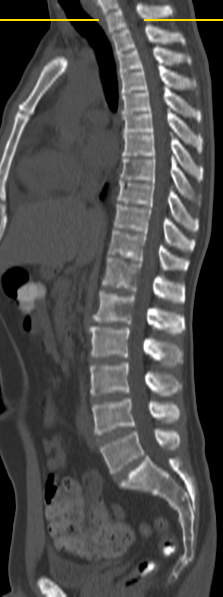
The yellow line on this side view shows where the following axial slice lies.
The line crosses the T1 vertebral body.
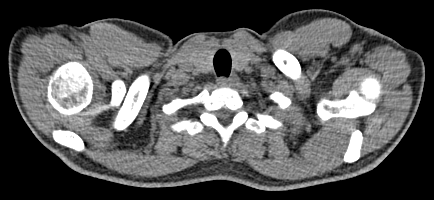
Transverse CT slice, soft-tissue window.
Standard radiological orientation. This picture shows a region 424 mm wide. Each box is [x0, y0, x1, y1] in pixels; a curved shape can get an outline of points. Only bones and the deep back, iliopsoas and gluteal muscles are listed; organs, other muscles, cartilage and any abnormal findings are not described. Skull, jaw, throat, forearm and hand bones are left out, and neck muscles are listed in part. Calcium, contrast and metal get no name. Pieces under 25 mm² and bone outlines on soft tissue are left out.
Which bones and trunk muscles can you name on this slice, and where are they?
Structures:
- T1 vertebra: [205, 89, 241, 109] and outline 201,115 205,118 215,118 222,127 229,126 235,118 244,118 244,120 232,130 231,136 224,145 218,130 202,122
- Part of T2: [245, 118, 264, 131] and [188, 121, 201, 133] and [235, 112, 246, 119] and [204, 113, 214, 117]
- Left 1st rib: [270, 93, 289, 108]
- Left 2nd rib: [257, 114, 280, 127]
- Right 1st rib: outline 204,91 206,95 202,101 186,104 173,112 164,111 164,106 171,104 174,100 193,100
- Right 2nd rib: [173, 121, 189, 129]
- Left clavicle: [273, 49, 300, 81]
- Right clavicle: [112, 75, 148, 130]
- Left humerus: [356, 76, 382, 102]
- Right humerus: [48, 62, 92, 115]
- Left scapula: [317, 89, 376, 121] and [344, 129, 362, 161]
- Right scapula: outline 116,82 121,82 125,88 120,108 115,112 110,106 94,114 86,113 92,105 103,106 110,102 and [53, 130, 83, 150]
- Left deep back muscles: [232, 129, 261, 157]
- Right deep back muscles: [187, 129, 218, 154]